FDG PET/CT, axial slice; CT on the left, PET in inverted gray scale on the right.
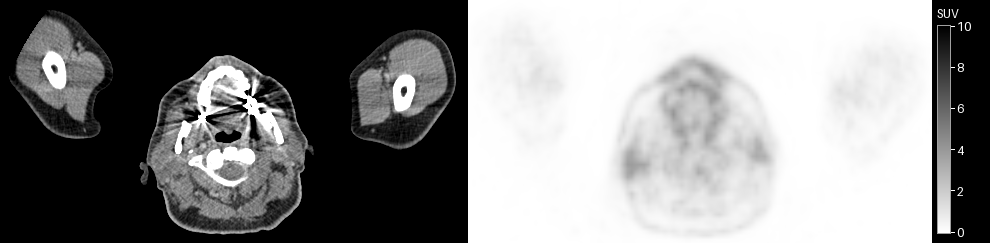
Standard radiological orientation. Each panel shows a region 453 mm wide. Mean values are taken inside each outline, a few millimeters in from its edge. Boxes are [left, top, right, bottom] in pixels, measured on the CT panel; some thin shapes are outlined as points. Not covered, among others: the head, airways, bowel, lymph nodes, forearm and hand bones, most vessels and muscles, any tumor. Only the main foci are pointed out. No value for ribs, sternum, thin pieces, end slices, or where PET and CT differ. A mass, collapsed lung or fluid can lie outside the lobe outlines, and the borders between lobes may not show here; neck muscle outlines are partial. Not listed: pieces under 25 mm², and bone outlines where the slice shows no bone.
Level of the upper cervical spine.
The left humerus is at [393, 74, 414, 111], SUVmean 0.6. The right humerus is at [43, 51, 65, 89], SUVmean 0.6. Cervical vertebrae (parts of two levels): [225, 148, 241, 159] and outline 215,149 219,149 222,161 219,167 212,168 211,171 228,182 239,182 236,184 222,184 198,165 189,164 192,158 201,155 201,164 207,168 206,157 and [242, 149, 253, 162].
A focus of increased uptake lies at the level of the upper neck, over 4 cm in front of the spine, near the midline, at [210, 80, 251, 104]; peak SUV 4.3 in this picture. A focus of increased uptake lies at the level of the upper neck, over 4 cm in front of the spine, at [229, 64, 249, 79]; peak SUV 4.1 in this picture. There is a focus of increased uptake at the level of the upper neck, right of the midline, in front of the spine (peak SUV 4.1 in this picture), at [201, 108, 209, 120]. Focal uptake at the level of the upper neck, right of the midline, in front of the spine, at [207, 125, 217, 136]: peak SUV 3.9 in this picture. A focus of increased uptake lies at the level of the upper neck, left of the midline, in front of the spine, at [237, 113, 252, 142]; peak SUV 3.8 in this picture. Focal uptake at the level of the upper neck, far right of the midline, at [158, 151, 177, 175]: peak SUV 3.8 in this picture.